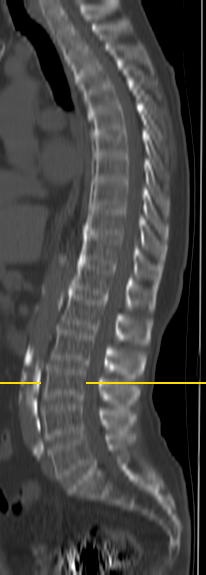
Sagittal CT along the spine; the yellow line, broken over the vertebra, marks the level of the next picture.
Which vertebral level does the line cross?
The line runs through the body of L3.
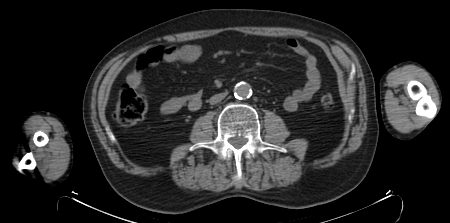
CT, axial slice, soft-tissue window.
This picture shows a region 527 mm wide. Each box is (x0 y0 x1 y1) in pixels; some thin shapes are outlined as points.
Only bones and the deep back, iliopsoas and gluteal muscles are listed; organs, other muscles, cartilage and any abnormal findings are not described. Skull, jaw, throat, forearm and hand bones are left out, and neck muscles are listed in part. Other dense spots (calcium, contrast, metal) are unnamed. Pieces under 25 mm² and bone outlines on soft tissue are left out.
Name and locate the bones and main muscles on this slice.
Structures:
L3: outline 230,105 246,105 252,108 257,115 260,139 285,151 269,148 252,153 244,149 240,153 238,175 235,153 231,148 225,150 223,158 205,146 191,150 195,144 211,142 217,138 219,116
Left paraspinal muscles: (245 153 297 189)
Right paraspinal muscles: (176 153 234 190)
Left psoas muscle: (264 112 286 142)
Right psoas muscle: (192 113 212 140)